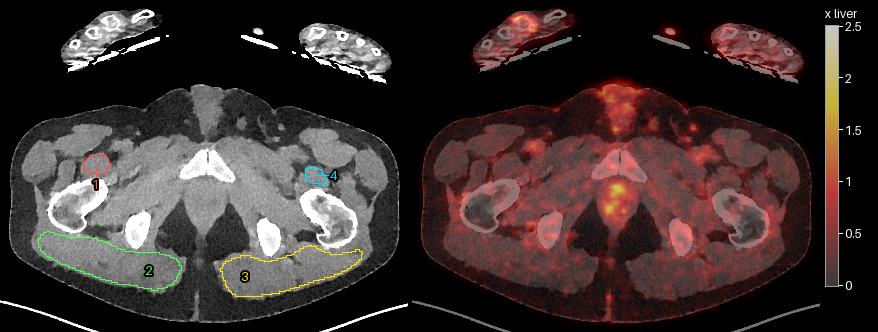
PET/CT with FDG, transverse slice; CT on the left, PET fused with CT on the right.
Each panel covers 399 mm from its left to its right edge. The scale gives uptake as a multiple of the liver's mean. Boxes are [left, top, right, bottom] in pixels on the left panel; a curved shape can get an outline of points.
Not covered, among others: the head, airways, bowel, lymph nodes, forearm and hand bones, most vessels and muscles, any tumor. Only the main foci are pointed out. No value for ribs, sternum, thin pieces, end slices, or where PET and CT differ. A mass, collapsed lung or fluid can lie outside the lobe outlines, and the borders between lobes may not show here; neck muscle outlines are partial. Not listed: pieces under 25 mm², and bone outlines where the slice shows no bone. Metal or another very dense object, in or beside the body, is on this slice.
The slice passes through the pelvis.
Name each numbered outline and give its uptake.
1: right iliopsoas, mean uptake 0.2 times the liver's
2: right gluteus maximus, mean uptake 0.2 times the liver's
3: left gluteus maximus, mean uptake 0.3 times the liver's
4: left iliopsoas, mean uptake 0.3 times the liver's
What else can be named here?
Left ischium: [256, 219, 280, 256]; mean uptake 0.6 times the liver's
Left pubic bone: [207, 150, 234, 184]; mean uptake 0.6 times the liver's
Right ischium: [124, 213, 149, 248]; mean uptake 0.5 times the liver's
Right pubic bone: [180, 150, 206, 181]; mean uptake 0.6 times the liver's
Left femur: [301, 188, 357, 247]; mean uptake 0.2 times the liver's
Right femur: [47, 179, 108, 233]; mean uptake 0.2 times the liver's